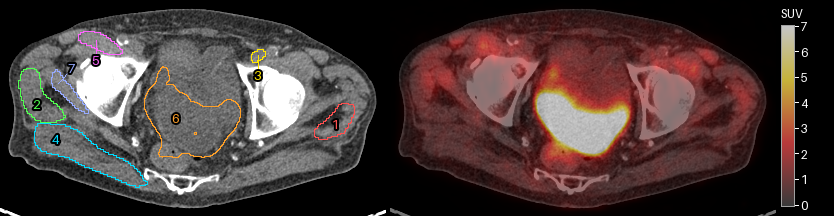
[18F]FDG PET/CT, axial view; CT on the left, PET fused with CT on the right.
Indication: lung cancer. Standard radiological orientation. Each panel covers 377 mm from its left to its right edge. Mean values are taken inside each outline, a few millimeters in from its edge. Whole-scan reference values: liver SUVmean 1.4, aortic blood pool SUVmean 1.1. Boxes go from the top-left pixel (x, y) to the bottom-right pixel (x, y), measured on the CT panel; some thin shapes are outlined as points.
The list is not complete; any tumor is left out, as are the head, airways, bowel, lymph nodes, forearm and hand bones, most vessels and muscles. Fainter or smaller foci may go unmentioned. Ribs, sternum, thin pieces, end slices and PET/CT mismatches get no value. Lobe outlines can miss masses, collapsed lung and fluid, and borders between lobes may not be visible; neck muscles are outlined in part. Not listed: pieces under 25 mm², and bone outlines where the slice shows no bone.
The slice passes through the pelvis.
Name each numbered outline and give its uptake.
1: left gluteus medius, SUVmean 0.8
2: right gluteus medius, SUVmean 1.1
3: left external iliac or femoral vein
4: right gluteus maximus, SUVmean 0.7
5: right iliopsoas, SUVmean 2.0
6: urinary bladder, peak above SUV 7, the top of the scale
7: right gluteus minimus, SUVmean 1.5
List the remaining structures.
Left external iliac or femoral artery: (266, 44) to (279, 56)
Right external iliac or femoral artery: (117, 34) to (128, 45)
Right external iliac or femoral vein: (128, 40) to (142, 54)
Left gluteus maximus: (223, 148) to (333, 190); SUVmean 0.6
Left gluteus minimus: outline (325, 89) (330, 92) (330, 100) (324, 110) (308, 127) (298, 127) (301, 118) (308, 113); SUVmean 1.1
Left iliopsoas: (269, 52) to (311, 70); SUVmean 2.0
Left hip bone around the acetabulum: (237, 63) to (297, 139); SUVmean 1.0
Right ilium and acetabulum: (78, 55) to (148, 125); SUVmean 0.8
Sacrum: outline (146, 169) (160, 175) (208, 177) (216, 174) (217, 179) (203, 180) (193, 190) (178, 193) (159, 176) (148, 179) (144, 176); SUVmean 0.9
Left femur: (263, 73) to (305, 115); SUVmean 0.7
Right femur: (88, 66) to (108, 89)
On PET there is increased uptake at (145, 89) to (238, 155), in or next to the urinary bladder (peak above SUV 7, the top of the scale).